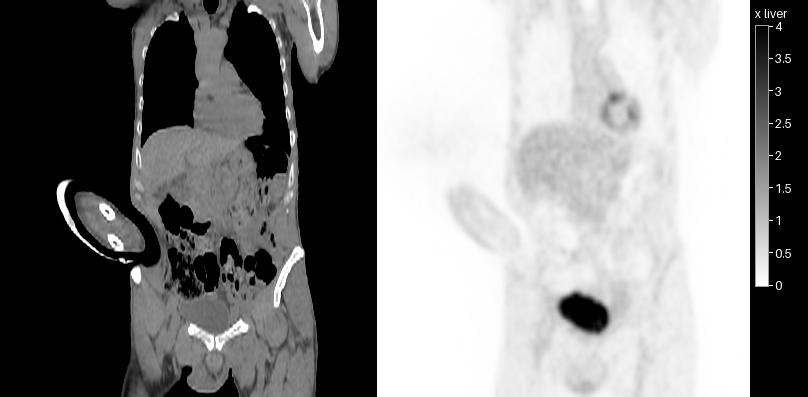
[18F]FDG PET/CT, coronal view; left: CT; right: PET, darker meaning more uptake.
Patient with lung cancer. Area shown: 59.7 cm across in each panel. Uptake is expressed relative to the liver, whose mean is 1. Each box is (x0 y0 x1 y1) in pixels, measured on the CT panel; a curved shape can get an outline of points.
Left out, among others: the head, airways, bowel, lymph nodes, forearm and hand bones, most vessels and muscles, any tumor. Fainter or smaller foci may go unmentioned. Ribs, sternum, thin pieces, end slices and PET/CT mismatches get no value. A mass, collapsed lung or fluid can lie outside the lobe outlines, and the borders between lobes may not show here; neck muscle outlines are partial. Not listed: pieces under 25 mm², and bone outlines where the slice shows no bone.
The plane lies in the front part of the trunk.
Anatomy and uptake:
Urinary bladder: (193 300 230 333); peak above 4 times the liver's mean, the top of the scale
Gallbladder: (152 181 168 205); mean uptake 0.7 times the liver's
Liver: (142 128 238 205); here 1.0 times the whole liver's mean
Left lower lobe: (252 97 290 152); mean uptake 0.2 times the liver's
Right lower lobe: (141 131 150 143) and (171 122 177 124) and (160 125 164 127)
Right middle lobe: (142 75 197 130); mean uptake 0.2 times the liver's
Left upper lobe: (225 3 283 115); mean uptake 0.1 times the liver's
Right upper lobe: (144 16 196 80); mean uptake 0.2 times the liver's
Pancreas: (186 166 212 190) and (222 169 233 183); mean uptake 0.8 times the liver's
Stomach: (230 147 254 174); mean uptake 0.9 times the liver's
Myocardium: outline 232,94 251,94 252,97 257,97 261,103 264,116 262,130 259,133 252,133 251,137 241,137 240,133 232,133 231,130 228,130 224,121 223,106 225,103 230,102; peak uptake 2.4 times the liver's mean
Right atrium: (192 84 214 124); mean uptake 0.7 times the liver's
Left ventricle: (231 100 259 130); mean uptake 1.0 times the liver's
Right ventricle: (208 103 229 133); mean uptake 0.6 times the liver's
Aorta: (196 31 227 96); mean uptake 0.6 times the liver's
Left external iliac artery: (245 297 252 302)
Right femoral artery: (157 325 165 343)
Right external iliac or femoral artery: (168 300 177 315)
Left external iliac or femoral vein: (242 303 251 318)
Right external iliac or femoral vein: (166 309 179 343)
Main pulmonary artery: (221 63 239 93); mean uptake 0.7 times the liver's
Left gluteus medius: (292 269 310 318); mean uptake 0.3 times the liver's
Left gluteus minimus: (283 272 298 321); mean uptake 0.3 times the liver's
Left iliopsoas: (252 269 284 346); mean uptake 0.4 times the liver's
Right iliopsoas: (139 284 167 337); mean uptake 0.4 times the liver's
Left ilium: outline 295,247 299,247 302,250 302,255 296,259 296,262 292,263 280,291 278,305 274,305 276,284; mean uptake 0.6 times the liver's
Left pubic bone: outline 240,319 247,325 246,330 234,333 233,337 228,337 224,341 221,349 216,349 216,334 222,334 228,328 232,328; mean uptake 0.7 times the liver's
Right pubic bone: (188 325 213 349); mean uptake 0.9 times the liver's
Right ilium: (131 266 139 283)
Left humerus: (300 0 322 52); mean uptake 0.3 times the liver's
Right ribs: (167 16 178 21) and (151 28 155 37) and (143 47 146 58) and (139 75 142 87) and (139 97 143 108) and (138 122 140 133) and (136 150 140 168)
Left ribs: (248 6 259 15) and (269 22 274 30) and (276 38 280 46) and (281 59 284 71) and (283 84 286 96) and (286 109 289 121) and (290 131 294 146) and (289 166 292 187)
On PET there is increased uptake at (181 291 232 333), in or next to the urinary bladder (peak above 4 times the liver's mean, the top of the scale).